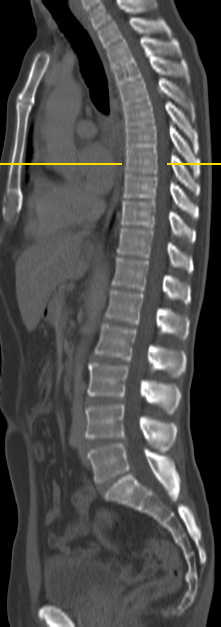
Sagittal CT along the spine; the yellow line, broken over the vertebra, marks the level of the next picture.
The slice is at T8.
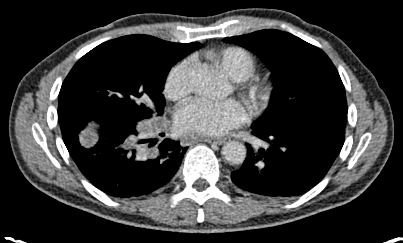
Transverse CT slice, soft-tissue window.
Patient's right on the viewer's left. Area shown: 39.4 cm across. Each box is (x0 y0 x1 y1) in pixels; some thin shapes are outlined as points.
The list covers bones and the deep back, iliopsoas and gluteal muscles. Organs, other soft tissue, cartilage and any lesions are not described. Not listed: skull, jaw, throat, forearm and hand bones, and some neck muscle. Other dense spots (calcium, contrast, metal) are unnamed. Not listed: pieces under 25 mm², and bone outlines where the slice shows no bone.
| Structure | Location |
|---|---|
| part of T7 | (198 210 203 221) |
| T8 vertebra | (170 146 229 205) |
| left 4th rib | (290 29 320 47) |
| left 5th rib | (339 66 349 90) |
| left 6th rib | (348 105 355 125) |
| left 7th rib | (341 137 350 161) |
| left 8th rib | (285 180 326 207) |
| right 4th rib | (76 39 106 58) |
| right 5th rib | (50 79 61 99) |
| right 6th rib | (48 106 56 128) |
| right 7th rib | (57 139 67 164) |
| right 8th rib | (84 182 118 205) |
| sternum | (185 25 226 41) |
| left scapula | (349 133 370 166) |
| right scapula | (32 124 58 166) |
| left deep back muscles | (205 200 255 221) |
| right deep back muscles | (150 200 195 221) |